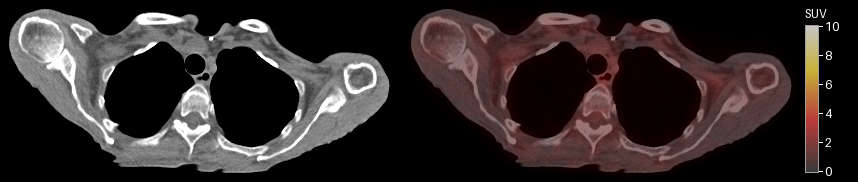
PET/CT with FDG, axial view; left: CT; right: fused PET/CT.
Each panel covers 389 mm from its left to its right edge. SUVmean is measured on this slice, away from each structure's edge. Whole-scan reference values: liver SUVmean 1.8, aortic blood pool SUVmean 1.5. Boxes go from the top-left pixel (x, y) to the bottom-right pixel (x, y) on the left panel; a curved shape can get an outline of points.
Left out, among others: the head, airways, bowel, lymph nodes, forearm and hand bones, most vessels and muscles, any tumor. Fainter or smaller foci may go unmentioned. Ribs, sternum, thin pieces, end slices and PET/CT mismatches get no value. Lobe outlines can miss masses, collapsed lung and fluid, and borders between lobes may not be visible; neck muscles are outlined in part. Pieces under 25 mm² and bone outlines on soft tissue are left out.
The slice passes through the chest.
On this slice:
- Lower lobe of the left lung: (231, 139) to (248, 145)
- Upper lobe of the left lung: (211, 47) to (298, 145); mean SUV 0.3, well below the liver
- Upper lobe of the right lung: (106, 42) to (193, 135); mean SUV 0.3, well below the liver
- Left paraspinal muscles: (195, 138) to (217, 155); mean SUV 0.9
- Right paraspinal muscles: (162, 135) to (187, 155); mean SUV 0.9
- Left clavicle: (239, 20) to (267, 31)
- Right clavicle: (135, 14) to (182, 23)
- Left humerus: (344, 62) to (376, 93); mean SUV 1.0
- Right humerus: (18, 17) to (63, 62); mean SUV 0.9
- Left scapula: outline (338, 90) (345, 100) (335, 111) (322, 113) (289, 149) (272, 157) (258, 159) (260, 155) (269, 156) (291, 145) (313, 120) (326, 98); mean SUV 0.9
- Right scapula: outline (64, 48) (75, 58) (74, 86) (78, 102) (88, 115) (107, 128) (105, 131) (112, 139) (111, 143) (78, 108) (66, 78) (58, 70) (47, 67) and (71, 24) to (89, 41); mean SUV 0.9
- Vertebrae (parts of two levels): (185, 84) to (208, 100) and (182, 98) to (208, 120) and (175, 121) to (208, 151); mean SUV 1.2
- Right ribs: (134, 42) to (156, 55) and (103, 67) to (113, 81) and (100, 96) to (104, 108) and (105, 119) to (117, 131) and (138, 133) to (163, 143)
- Left ribs: (257, 52) to (277, 68) and (295, 81) to (304, 94) and (295, 110) to (301, 120) and (282, 125) to (290, 137) and outline (218, 137) (237, 146) (261, 146) (265, 149) (256, 154) (248, 155) (245, 152) (221, 146)